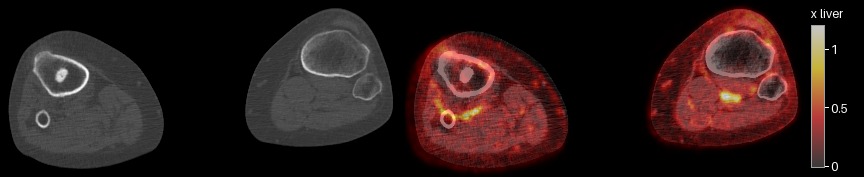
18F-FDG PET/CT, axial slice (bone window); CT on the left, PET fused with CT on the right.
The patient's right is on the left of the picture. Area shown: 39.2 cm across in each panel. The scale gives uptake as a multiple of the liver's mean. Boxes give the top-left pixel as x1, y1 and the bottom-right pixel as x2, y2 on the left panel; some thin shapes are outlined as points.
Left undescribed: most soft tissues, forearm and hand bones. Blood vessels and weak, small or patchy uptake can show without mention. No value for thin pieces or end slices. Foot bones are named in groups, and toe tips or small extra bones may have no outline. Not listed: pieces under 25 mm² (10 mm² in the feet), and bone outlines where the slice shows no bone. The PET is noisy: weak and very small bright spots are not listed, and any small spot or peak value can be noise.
Knee region.
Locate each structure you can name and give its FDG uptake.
Left fibula, x1=352 y1=74 x2=381 y2=100, mean uptake 0.1 times the liver's. Right fibula: x1=35 y1=110 x2=49 y2=128. The left tibia is at x1=300 y1=30 x2=369 y2=78, mean uptake 0.1 times the liver's. The right tibia is at x1=32 y1=51 x2=89 y2=97, mean uptake 0.2 times the liver's.
There is a focus of increased uptake in the left knee region (peak over 1.2 x liver, where the scale ends), at x1=316 y1=92 x2=334 y2=101. Blood vessels and other physiologic uptake can look like this, as can disease.